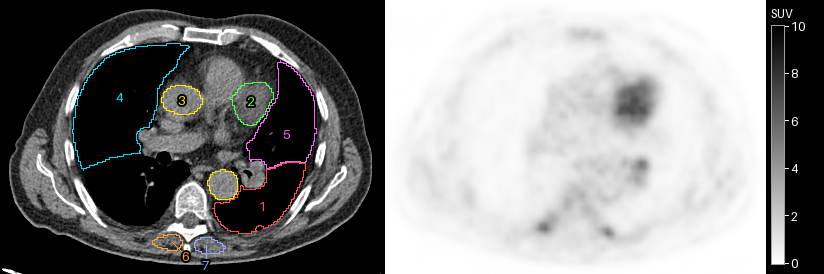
[18F]FDG PET/CT, axial view; left: CT; right: PET, darker meaning more uptake.
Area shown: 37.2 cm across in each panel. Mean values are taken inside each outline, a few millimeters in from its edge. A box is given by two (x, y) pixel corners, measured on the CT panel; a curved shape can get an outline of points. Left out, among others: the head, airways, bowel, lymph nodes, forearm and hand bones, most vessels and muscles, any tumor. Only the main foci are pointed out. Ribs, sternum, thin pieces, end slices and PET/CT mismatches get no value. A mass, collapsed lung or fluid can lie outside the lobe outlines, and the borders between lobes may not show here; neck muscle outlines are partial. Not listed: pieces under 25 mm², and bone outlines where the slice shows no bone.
Chest.
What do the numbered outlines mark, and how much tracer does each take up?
1: left lower lobe, SUVmean about 0.6
2: myocardium, SUVmean about 6.1
3: aorta, SUVmean about 1.5
4: right upper lobe, SUVmean about 0.3
5: left upper lobe, SUVmean about 0.5
6: right deep back muscles, SUVmean about 1.1
7: left deep back muscles, SUVmean about 1.1
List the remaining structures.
Right lower lobe: (83, 154)-(188, 225); SUVmean about 0.5
Right ventricle: (197, 55)-(245, 99); SUVmean about 1.6
Pulmonary artery: (146, 132)-(200, 153) and (257, 174)-(263, 184) and (215, 98)-(223, 101); SUVmean about 1.4
Left scapula: (307, 167)-(346, 209)
Right scapula: outline (38, 155) (42, 164) (52, 173) (57, 191) (67, 201) (81, 208) (83, 212) (76, 210) (58, 196) (51, 179) (37, 168)
Sternum: (183, 27)-(223, 43)
Vertebrae (parts of two levels): (175, 183)-(205, 219) and (158, 223)-(206, 241) and (184, 243)-(189, 251); SUVmean about 2.4
Right ribs: (101, 37)-(131, 56) and (66, 88)-(77, 114) and (66, 142)-(72, 165) and outline (77, 182) (83, 186) (92, 204) (96, 206) (100, 221) (106, 227) (95, 219) (84, 204) (78, 193)
Left ribs: (272, 46)-(297, 68) and (317, 92)-(326, 119) and (315, 145)-(325, 165) and (284, 186)-(310, 225)
There is a focus of increased uptake in the chest, right of the midline, next to the right lower lobe and the spine (peak SUV 5.4 in this picture), at (149, 213)-(173, 234). There is a focus of increased uptake in the chest, left of the midline, next to the left upper lobe and the left lower lobe (peak SUV 5.2 in this picture), at (243, 158)-(263, 184). A focus of increased uptake lies in the chest, left of the midline, next to the left lower lobe and the left deep back muscles, at (213, 226)-(229, 238); peak SUV 5.1 in this picture.